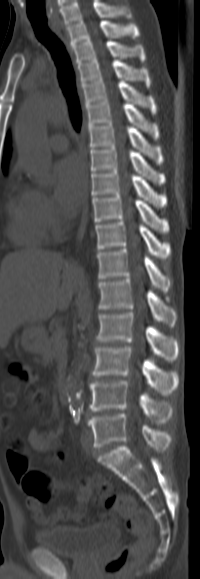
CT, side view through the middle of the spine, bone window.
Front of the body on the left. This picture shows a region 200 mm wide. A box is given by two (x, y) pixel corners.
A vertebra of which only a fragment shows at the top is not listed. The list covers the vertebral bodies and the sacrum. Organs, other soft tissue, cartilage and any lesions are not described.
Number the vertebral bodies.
Vertebral levels from the top down:
T1: (61, 6)-(80, 20)
T2: (69, 24)-(86, 41)
T3: (75, 42)-(94, 59)
T4: (80, 62)-(99, 80)
T5: (84, 82)-(104, 101)
T6: (87, 104)-(110, 122)
T7: (90, 126)-(113, 146)
T8: (92, 150)-(116, 170)
T9: (92, 174)-(118, 194)
T10: (94, 198)-(121, 219)
T11: (97, 225)-(125, 245)
T12: (98, 250)-(127, 275)
L1: (100, 280)-(132, 308)
L2: (99, 313)-(132, 341)
L3: (95, 348)-(130, 374)
L4: (92, 381)-(127, 409)
L5: (91, 414)-(125, 444)
Sacrum and coccyx: (98, 444)-(178, 569)